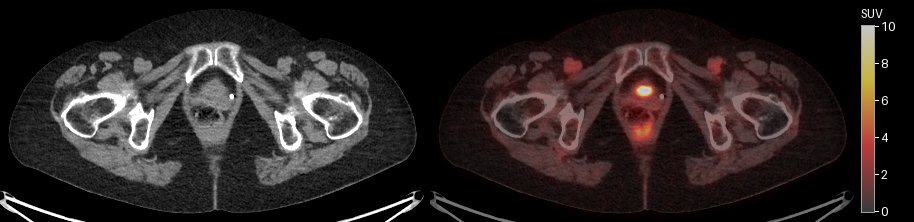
18F-FDG PET/CT, transverse slice; left: CT; right: fused PET/CT.
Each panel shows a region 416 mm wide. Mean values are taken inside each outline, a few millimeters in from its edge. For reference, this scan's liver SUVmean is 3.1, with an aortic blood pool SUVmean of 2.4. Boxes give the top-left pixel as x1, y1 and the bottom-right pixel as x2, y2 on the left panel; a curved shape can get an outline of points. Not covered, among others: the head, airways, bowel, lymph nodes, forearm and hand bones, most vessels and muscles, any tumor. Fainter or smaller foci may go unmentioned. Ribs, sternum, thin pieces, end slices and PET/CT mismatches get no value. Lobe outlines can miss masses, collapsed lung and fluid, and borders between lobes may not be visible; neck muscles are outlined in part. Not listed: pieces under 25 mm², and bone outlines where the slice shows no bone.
The slice passes through the pelvis.
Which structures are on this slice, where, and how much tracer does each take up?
On this slice:
- Right femoral artery: x1=134 y1=58 x2=142 y2=68
- Left femoral vein: x1=278 y1=60 x2=286 y2=67
- Left gluteus maximus: x1=257 y1=143 x2=346 y2=184; SUVmean 0.7
- Right gluteus maximus: x1=74 y1=140 x2=177 y2=183; SUVmean 0.8
- Left iliopsoas: x1=302 y1=71 x2=326 y2=88; SUVmean 0.9
- Right iliopsoas: x1=101 y1=72 x2=123 y2=88; SUVmean 0.9
- Left ischium: x1=275 y1=110 x2=300 y2=150; SUVmean 1.0
- Left pubic bone: x1=214 y1=43 x2=242 y2=82; SUVmean 1.0
- Right ischium: x1=129 y1=109 x2=153 y2=149; SUVmean 1.0
- Right pubic bone: x1=185 y1=46 x2=211 y2=83; SUVmean 1.1
- Left femur: x1=296 y1=92 x2=361 y2=138; SUVmean 0.5
- Right femur: x1=62 y1=90 x2=131 y2=137; SUVmean 0.5
There is also increased uptake at x1=206 y1=126 x2=219 y2=134 (peak SUV 5.5 in this picture), outside the named organs. Uptake is also increased at x1=206 y1=85 x2=222 y2=96 (peak above SUV 10, the top of the scale).